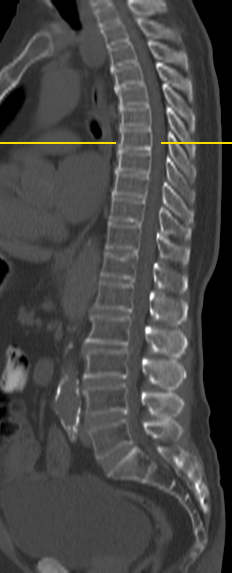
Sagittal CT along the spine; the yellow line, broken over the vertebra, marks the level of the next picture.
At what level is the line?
Level: T7.
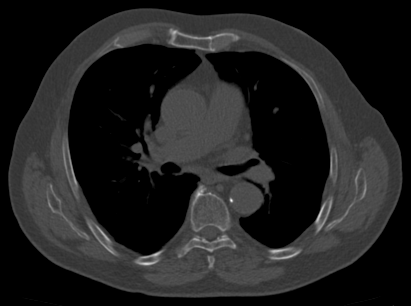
Transverse CT slice, bone window.
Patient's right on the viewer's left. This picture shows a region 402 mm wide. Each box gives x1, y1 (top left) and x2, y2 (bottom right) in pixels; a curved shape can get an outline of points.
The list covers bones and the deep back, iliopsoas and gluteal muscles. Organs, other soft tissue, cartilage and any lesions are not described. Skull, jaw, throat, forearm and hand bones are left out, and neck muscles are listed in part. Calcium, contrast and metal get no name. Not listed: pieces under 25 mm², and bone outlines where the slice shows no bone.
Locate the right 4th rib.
At x1=99 y1=43 x2=114 y2=56.
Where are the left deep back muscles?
At x1=216 y1=251 x2=257 y2=273.
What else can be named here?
Left 5th rib: x1=330 y1=149 x2=337 y2=183
Right 5th rib: outline 64,137 67,141 73,176 77,181 78,200 71,190 65,170 64,148 62,147
Sternum: x1=171 y1=30 x2=213 y2=50
T7 vertebra: x1=190 y1=186 x2=229 y2=231 and x1=176 y1=235 x2=237 y2=257
Right deep back muscles: x1=162 y1=251 x2=204 y2=274
Left 7th rib: x1=268 y1=248 x2=300 y2=259
Right scapula: outline 50,185 60,200 60,208 64,216 88,238 79,235 60,214 49,207 46,193
Right 7th rib: x1=136 y1=249 x2=164 y2=265
Right 6th rib: outline 88,220 92,221 109,238 112,248 117,252 118,256 108,251 94,236 88,225
Left 6th rib: x1=315 y1=198 x2=331 y2=234
Left 4th rib: x1=284 y1=60 x2=323 y2=107
Left scapula: outline 359,170 366,180 365,194 350,207 339,222 327,229 327,225 340,218 353,201 356,194 355,177
Part of T6: x1=207 y1=255 x2=214 y2=267